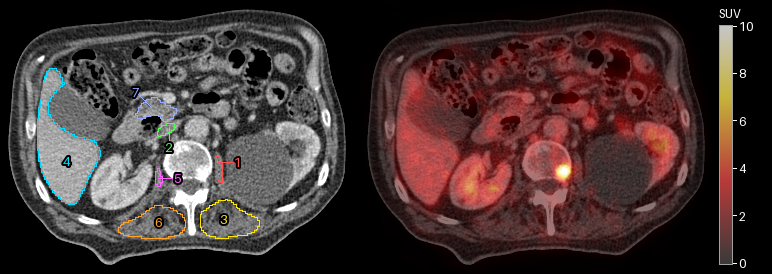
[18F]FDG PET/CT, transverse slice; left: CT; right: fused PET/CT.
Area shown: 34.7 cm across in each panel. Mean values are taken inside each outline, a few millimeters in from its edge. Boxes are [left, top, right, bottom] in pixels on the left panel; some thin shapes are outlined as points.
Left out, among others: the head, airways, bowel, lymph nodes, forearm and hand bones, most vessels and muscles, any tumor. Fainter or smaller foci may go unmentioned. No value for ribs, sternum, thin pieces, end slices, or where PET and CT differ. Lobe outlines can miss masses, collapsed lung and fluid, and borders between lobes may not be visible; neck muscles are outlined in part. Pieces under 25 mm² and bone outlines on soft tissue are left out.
Abdominal level.
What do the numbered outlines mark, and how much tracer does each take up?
1: left psoas
2: inferior vena cava
3: left deep back muscles, SUVmean 0.9
4: liver, SUVmean 2.9
5: right psoas
6: right deep back muscles, SUVmean 0.9
7: pancreas, SUVmean 2.3, below the liver
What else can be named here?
Gallbladder: [49, 88, 108, 139]; SUVmean 1.6, below the liver
Left kidney: [275, 120, 321, 184]; SUVmean 3.7, above the liver
Right kidney: [91, 156, 153, 209]; SUVmean 3.6, above the liver
Aorta: [185, 116, 208, 138]; SUVmean 2.5, similar to the liver
Vertebra: [163, 140, 211, 181] and outline 200,190 207,190 207,193 204,201 194,205 194,232 189,233 188,210 184,204 175,203 175,196 178,191 193,196; SUVmean 2.0 outside the focus
Right ribs: [26, 122, 34, 138] and [37, 179, 50, 203] and [80, 217, 99, 224]
Left ribs: [323, 110, 330, 126] and [318, 165, 327, 184] and [275, 204, 294, 210]
Increased uptake in or close to the left kidney lies at [290, 130, 309, 150]; peak SUV 5.1 in this picture. On PET there is increased uptake at [105, 177, 117, 195] and [129, 184, 139, 191], in or next to the right kidney (highest among them: peak SUV 5.6 in this picture).
Focal uptake in the spine, at [196, 162, 213, 179]: peak above SUV 10, the top of the scale.